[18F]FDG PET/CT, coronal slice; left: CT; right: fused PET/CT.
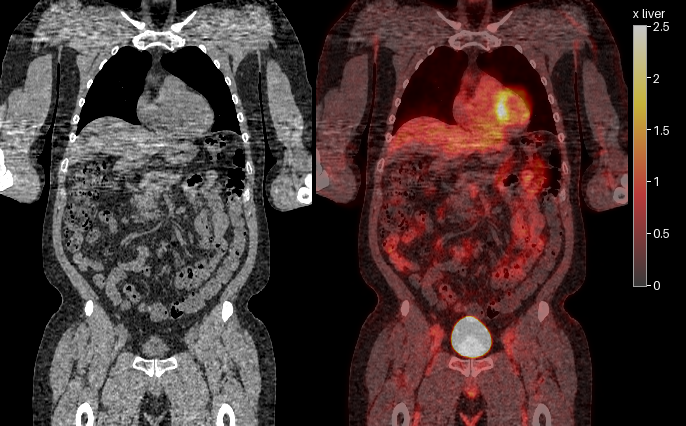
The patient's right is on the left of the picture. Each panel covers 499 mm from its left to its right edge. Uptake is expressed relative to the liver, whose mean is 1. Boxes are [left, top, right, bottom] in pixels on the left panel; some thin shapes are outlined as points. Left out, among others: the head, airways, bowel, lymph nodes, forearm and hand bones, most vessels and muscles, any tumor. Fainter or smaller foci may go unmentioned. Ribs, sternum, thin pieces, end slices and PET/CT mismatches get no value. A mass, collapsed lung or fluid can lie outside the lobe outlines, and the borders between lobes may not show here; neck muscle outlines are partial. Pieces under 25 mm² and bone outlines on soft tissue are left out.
The plane lies in the front part of the trunk.
The urinary bladder is at [142, 337, 167, 355], peak above 2.5 times the liver's mean, the top of the scale. The gallbladder is at [79, 155, 96, 164]. Liver [68, 117, 174, 166]: here 0.8 times the whole liver's mean. Left lower lobe: [212, 122, 223, 131]. The right middle lobe is at [77, 88, 139, 132], mean uptake 0.3 times the liver's. The left upper lobe is at outline 184,48 198,48 223,76 223,81 228,88 234,105 238,134 231,129 222,128 224,126 221,122 215,122 215,114 207,98 182,81 177,75 171,74 161,63 161,59 164,56 178,53, mean uptake 0.3 times the liver's. Right upper lobe, [91, 48, 150, 91], mean uptake 0.2 times the liver's. The pancreas is at [130, 170, 179, 211], mean uptake 0.4 times the liver's. Stomach, [164, 142, 197, 164] and [118, 160, 140, 170], mean uptake 0.5 times the liver's. The myocardium is at [176, 92, 213, 134], mean uptake 1.6 times the liver's. The right atrium is at [136, 91, 152, 121], mean uptake 0.7 times the liver's. The left ventricle is at [185, 98, 208, 129], mean uptake 1.3 times the liver's. Right ventricle [148, 81, 187, 137]: mean uptake 1.0 times the liver's. The aorta is at [155, 242, 164, 258] and [146, 73, 153, 81]. Left external iliac artery at [188, 328, 196, 337]. Right external iliac artery at [115, 324, 123, 334]. Left external iliac or femoral vein: [183, 332, 194, 353]. The right external iliac or femoral vein is at [117, 329, 126, 347]. Portal and splenic vein at [159, 183, 164, 185]. The pulmonary artery is at [165, 76, 179, 80]. The left gluteus medius is at [235, 332, 245, 342]. Left iliopsoas, [195, 302, 222, 390], mean uptake 0.4 times the liver's. Right iliopsoas [88, 307, 115, 387]: mean uptake 0.4 times the liver's. The left pubic bone is at [155, 357, 176, 377], mean uptake 0.6 times the liver's. Left ilium [222, 302, 231, 321]: mean uptake 0.4 times the liver's. Right pubic bone, [132, 356, 153, 375], mean uptake 0.6 times the liver's. Right ilium: [84, 300, 92, 315]. The left clavicle is at outline 193,13 192,17 185,22 179,30 171,30 172,25 174,25 175,23 184,22. Right clavicle: [122, 13, 143, 30]. The left femur is at [216, 403, 234, 425], mean uptake 0.2 times the liver's. Right femur, [75, 401, 92, 425], mean uptake 0.2 times the liver's. The right humerus is at [0, 149, 5, 175]. Sternum: [140, 29, 175, 49]. The right ribs are at [112, 47, 117, 53] and [99, 60, 106, 69] and [87, 79, 92, 87] and [79, 100, 83, 106] and [73, 114, 78, 122] and [69, 133, 75, 141] and [61, 158, 67, 170]. Left ribs at [180, 40, 182, 44] and [200, 45, 205, 52] and [214, 60, 218, 66] and [225, 78, 229, 85] and [232, 94, 236, 103] and [237, 113, 242, 121] and [242, 133, 248, 142] and [247, 162, 250, 173] and [244, 190, 248, 197].
On PET there is increased uptake at [135, 316, 174, 356], in or next to the urinary bladder (peak above 2.5 times the liver's mean, the top of the scale). The bladder's uptake reaches beyond its CT outline.